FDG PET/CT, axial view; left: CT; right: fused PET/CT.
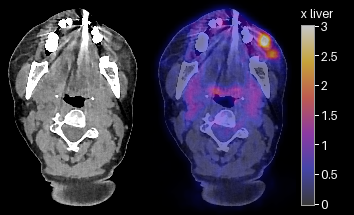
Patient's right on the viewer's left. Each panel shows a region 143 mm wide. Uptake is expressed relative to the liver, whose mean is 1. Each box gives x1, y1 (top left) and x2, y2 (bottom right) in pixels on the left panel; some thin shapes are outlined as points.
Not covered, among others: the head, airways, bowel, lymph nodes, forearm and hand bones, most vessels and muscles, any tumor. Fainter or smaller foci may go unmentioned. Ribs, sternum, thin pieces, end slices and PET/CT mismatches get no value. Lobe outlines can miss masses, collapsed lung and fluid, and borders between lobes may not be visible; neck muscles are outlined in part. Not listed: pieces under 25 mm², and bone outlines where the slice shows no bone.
Level of the middle cervical spine.
Outlined structures:
- Cervical vertebrae (parts of two levels): x1=64 y1=110 x2=83 y2=127 and x1=49 y1=114 x2=77 y2=150 and x1=81 y1=122 x2=87 y2=127 and x1=88 y1=131 x2=96 y2=138
A focus of increased uptake lies at the level of the middle of the neck, over 4 cm in front of the spine, left of the midline, at x1=107 y1=31 x2=127 y2=58; peak above 3 times the liver's mean, the top of the scale. A focus of increased uptake lies at the level of the middle of the neck, near the midline, in front of the spine, at x1=62 y1=88 x2=71 y2=94; peak uptake 1.6 times the liver's mean.